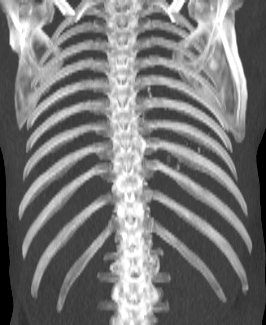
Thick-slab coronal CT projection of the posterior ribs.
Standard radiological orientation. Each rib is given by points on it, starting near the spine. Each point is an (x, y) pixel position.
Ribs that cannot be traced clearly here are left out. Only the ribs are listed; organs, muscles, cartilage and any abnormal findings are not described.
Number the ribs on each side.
Right 1st rib: (74, 20)
Left 1st rib: (173, 19)
Right 2nd rib: (53, 38)
Left 2nd rib: (192, 27)
Right 3rd rib: (93, 26) (73, 31)
Left 3rd rib: (152, 25) (173, 29)
Right 4th rib: (93, 44) (73, 50)
Left 4th rib: (152, 41) (172, 44)
Right 5th rib: (93, 64) (72, 68)
Left 5th rib: (151, 60) (172, 65)
Right 6th rib: (93, 84) (72, 89) (52, 99)
Left 6th rib: (151, 79) (172, 83) (193, 95)
Right 7th rib: (94, 105) (73, 109) (53, 120)
Left 7th rib: (152, 103) (173, 105) (194, 112)
Right 8th rib: (96, 126) (75, 132) (55, 143)
Left 8th rib: (154, 124) (175, 126) (196, 135)
Right 9th rib: (98, 148) (77, 155) (57, 170)
Left 9th rib: (155, 144) (177, 151) (198, 162)
Right 10th rib: (99, 169) (79, 180) (59, 199)
Left 10th rib: (157, 165) (179, 178) (200, 192)
Right 11th rib: (101, 201) (81, 217) (62, 236)
Left 11th rib: (159, 195) (180, 210) (202, 225)
Right 12th rib: (103, 236) (84, 258)
Left 12th rib: (161, 231) (184, 250) (206, 271)